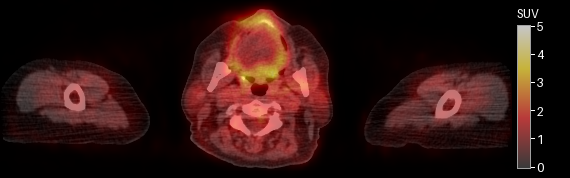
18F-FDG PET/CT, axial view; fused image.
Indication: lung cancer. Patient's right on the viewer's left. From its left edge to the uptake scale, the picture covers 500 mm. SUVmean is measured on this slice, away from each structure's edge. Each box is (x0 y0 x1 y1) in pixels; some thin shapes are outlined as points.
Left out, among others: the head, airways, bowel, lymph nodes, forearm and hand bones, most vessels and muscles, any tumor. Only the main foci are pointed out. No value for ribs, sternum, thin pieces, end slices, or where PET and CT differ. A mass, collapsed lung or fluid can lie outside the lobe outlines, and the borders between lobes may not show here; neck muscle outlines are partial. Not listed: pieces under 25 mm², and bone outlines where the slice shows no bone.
Level of the upper cervical spine.
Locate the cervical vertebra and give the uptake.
At (243 100 280 136) and (226 104 237 114) and (232 117 250 134); SUVmean 2.0.
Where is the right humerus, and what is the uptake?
At (64 83 84 111); SUVmean 1.1.
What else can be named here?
Left humerus: (435 90 461 118); SUVmean 1.2
There is a focus of increased uptake at the level of the upper neck, left of the midline, in front of the spine (peak SUV 3.8 in this picture), at (258 67 277 78). There is a focus of increased uptake at the level of the upper neck, over 4 cm in front of the spine, near the midline (peak SUV 3.3 in this picture), at (253 17 269 25).